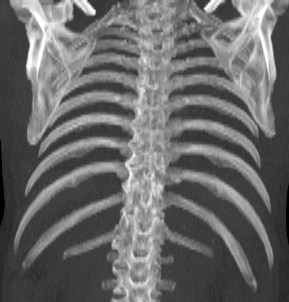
Thick-slab coronal CT projection of the posterior ribs.
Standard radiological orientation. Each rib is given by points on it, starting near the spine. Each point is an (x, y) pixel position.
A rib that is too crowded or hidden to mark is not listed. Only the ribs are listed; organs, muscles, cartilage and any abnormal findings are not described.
Right 1st rib: (124, 12)
Right 2nd rib: (126, 21) (86, 30)
Right 3rd rib: (127, 33)
Left 3rd rib: (186, 30)
Right 4th rib: (128, 46) (107, 44)
Left 4th rib: (186, 46) (206, 44)
Right 5th rib: (126, 61) (106, 57) (86, 64)
Left 5th rib: (185, 64) (206, 60)
Right 6th rib: (124, 78) (104, 75) (82, 80)
Left 6th rib: (182, 82) (203, 79) (224, 83)
Right 7th rib: (122, 99) (102, 95) (80, 101)
Left 7th rib: (180, 102) (201, 100) (222, 106)
Right 8th rib: (121, 120) (100, 118) (79, 124)
Left 8th rib: (179, 126) (200, 124) (220, 130)
Right 9th rib: (120, 144) (99, 141) (78, 148)
Left 9th rib: (178, 148) (199, 149) (219, 156)
Right 10th rib: (118, 168) (97, 168) (75, 177)
Left 10th rib: (175, 175) (196, 176) (216, 186)
Right 11th rib: (114, 200) (93, 208) (71, 219)
Left 11th rib: (173, 198) (193, 207) (212, 220)
Right 12th rib: (111, 236) (88, 245) (67, 252)
Left 12th rib: (169, 235) (189, 243) (209, 251)